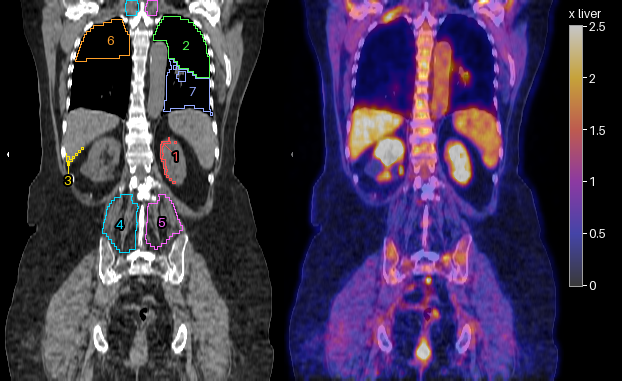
[18F]FDG PET/CT, coronal slice; CT on the left, PET fused with CT on the right.
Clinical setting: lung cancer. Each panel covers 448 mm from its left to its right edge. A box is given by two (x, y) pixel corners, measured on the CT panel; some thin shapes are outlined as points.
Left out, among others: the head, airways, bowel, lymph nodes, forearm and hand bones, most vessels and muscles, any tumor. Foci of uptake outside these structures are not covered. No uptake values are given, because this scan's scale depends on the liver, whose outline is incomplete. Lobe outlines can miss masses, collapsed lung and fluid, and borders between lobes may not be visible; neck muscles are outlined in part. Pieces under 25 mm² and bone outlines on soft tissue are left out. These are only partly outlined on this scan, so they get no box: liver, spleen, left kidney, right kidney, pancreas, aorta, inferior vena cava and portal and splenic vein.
The plane lies in the back part of the trunk.
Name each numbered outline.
1: left kidney (part)
2: left upper lobe
3: liver (part)
4: right deep back muscles
5: left deep back muscles
6: right upper lobe
7: left lower lobe
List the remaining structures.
Right lower lobe: (70, 56)-(130, 118)
Left gluteus maximus: (187, 256)-(228, 380)
Right gluteus maximus: (43, 253)-(91, 380)
Left gluteus medius: (186, 244)-(198, 268)
Left psoas: (155, 166)-(157, 174)
Left ilium: (169, 234)-(187, 283)
Left ischium: (172, 325)-(186, 352)
Right ilium: (99, 237)-(113, 283)
Right ischium: (94, 325)-(107, 352)
Sacrum: (113, 250)-(169, 280)
Left clavicle: (186, 0)-(190, 2)
Right clavicle: (96, 0)-(102, 2)
Left humerus: (205, 0)-(223, 8)
Right humerus: (63, 0)-(83, 8)
Left scapula: (189, 0)-(219, 27) and (224, 56)-(230, 83)
Right scapula: (67, 0)-(97, 21)
Vertebrae (parts of 17 levels): (140, 3)-(143, 11) and (136, 12)-(148, 18) and (129, 19)-(138, 24) and (144, 19)-(152, 24) and (133, 31)-(149, 46) and (133, 47)-(148, 58) and (133, 59)-(145, 71) and (132, 72)-(143, 83) and (131, 84)-(143, 96) and (130, 97)-(143, 111) and (128, 112)-(145, 124) and (126, 125)-(149, 140) and (126, 141)-(151, 155) and (128, 159)-(151, 171) and (129, 178)-(135, 189) and (137, 178)-(160, 199) and (120, 184)-(123, 189) and (139, 206)-(143, 221) and (139, 222)-(142, 233) and (139, 234)-(141, 246)
Right ribs: (124, 19)-(127, 21) and (84, 22)-(91, 30) and (130, 28)-(132, 36) and (75, 37)-(79, 46) and (71, 53)-(74, 61) and (68, 66)-(72, 74) and (68, 78)-(71, 86) and (66, 97)-(69, 108) and (62, 122)-(65, 133) and (62, 147)-(64, 158) and (70, 175)-(72, 183)
Left ribs: (155, 16)-(160, 21) and (194, 22)-(201, 27) and (149, 28)-(151, 36) and (204, 34)-(209, 43) and (208, 50)-(212, 55) and (210, 66)-(214, 74) and (210, 78)-(213, 86) and (210, 97)-(212, 108) and (213, 122)-(216, 133) and (215, 147)-(218, 158) and (209, 175)-(212, 183)